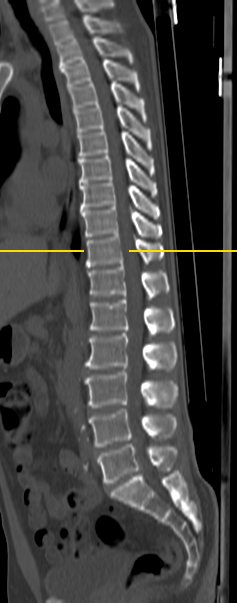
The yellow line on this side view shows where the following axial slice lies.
The line crosses the T11 vertebral body.
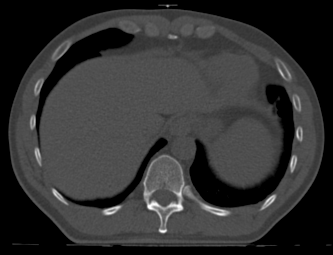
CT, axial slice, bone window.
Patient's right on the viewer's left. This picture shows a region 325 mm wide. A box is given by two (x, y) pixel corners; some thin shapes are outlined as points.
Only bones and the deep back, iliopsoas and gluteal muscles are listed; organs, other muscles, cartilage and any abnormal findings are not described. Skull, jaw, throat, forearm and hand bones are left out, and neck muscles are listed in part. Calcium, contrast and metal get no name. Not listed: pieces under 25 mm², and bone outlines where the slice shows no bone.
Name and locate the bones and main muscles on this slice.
[{"structure": "T11 vertebra", "location": "(143, 155)-(183, 233)"}, {"structure": "left 6th rib", "location": "(276, 59)-(292, 80)"}, {"structure": "left 7th rib", "location": "(293, 95)-(299, 111)"}, {"structure": "left 8th rib", "location": "(296, 127)-(301, 142)"}, {"structure": "left 9th rib", "location": "(290, 155)-(296, 172)"}, {"structure": "left 10th rib", "location": "(259, 195)-(275, 209)"}, {"structure": "left 11th rib", "location": "(185, 187)-(228, 215)"}, {"structure": "right 6th rib", "location": "(51, 41)-(70, 60)"}, {"structure": "right 7th rib", "location": "(34, 80)-(42, 95)"}, {"structure": "right 8th rib", "location": "(31, 115)-(35, 129)"}, {"structure": "right 9th rib", "location": "(36, 147)-(41, 166)"}, {"structure": "right 10th rib", "location": "(52, 189)-(68, 205)"}, {"structure": "right 11th rib", "location": "(103, 204)-(122, 214)"}, {"structure": "left deep back muscles", "location": "(169, 210)-(242, 232)"}, {"structure": "right deep back muscles", "location": "(88, 209)-(158, 229)"}]